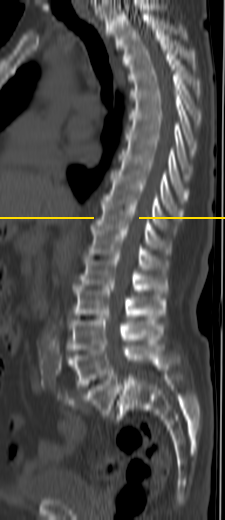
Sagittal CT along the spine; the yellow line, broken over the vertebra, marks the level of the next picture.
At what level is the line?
The slice is at T11.
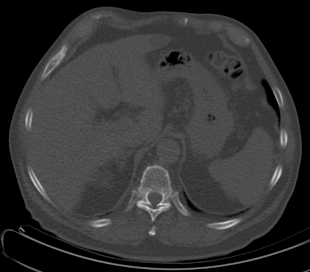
Axial CT, bone window.
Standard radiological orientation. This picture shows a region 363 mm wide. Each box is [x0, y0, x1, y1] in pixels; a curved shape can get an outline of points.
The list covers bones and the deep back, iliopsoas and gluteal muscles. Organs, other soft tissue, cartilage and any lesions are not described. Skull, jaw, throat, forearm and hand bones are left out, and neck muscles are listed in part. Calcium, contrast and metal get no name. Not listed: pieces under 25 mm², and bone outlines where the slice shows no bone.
| Structure | Location |
|---|---|
| part of T9 | [149, 227, 154, 234] |
| part of T10 | [137, 204, 168, 220] |
| T11 vertebra | [138, 165, 171, 206] |
| left 7th rib | [273, 88, 283, 107] |
| left 8th rib | [280, 131, 286, 148] |
| left 9th rib | [269, 166, 281, 188] |
| left 10th rib | [207, 219, 239, 229] |
| left 11th rib | [172, 193, 189, 215] |
| right 7th rib | [41, 64, 53, 79] |
| right 8th rib | [26, 110, 31, 130] |
| right 9th rib | [28, 168, 51, 203] |
| right 10th rib | [91, 219, 110, 226] |
| right 11th rib | [125, 191, 137, 209] |
| left deep back muscles | [158, 214, 206, 243] |
| right deep back muscles | [99, 213, 148, 241] |